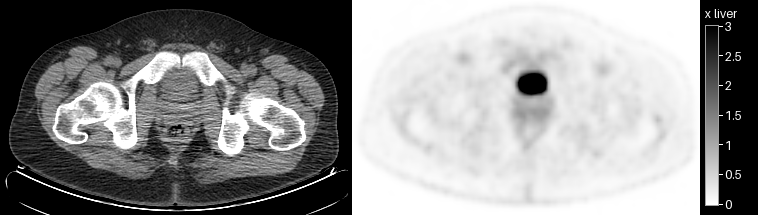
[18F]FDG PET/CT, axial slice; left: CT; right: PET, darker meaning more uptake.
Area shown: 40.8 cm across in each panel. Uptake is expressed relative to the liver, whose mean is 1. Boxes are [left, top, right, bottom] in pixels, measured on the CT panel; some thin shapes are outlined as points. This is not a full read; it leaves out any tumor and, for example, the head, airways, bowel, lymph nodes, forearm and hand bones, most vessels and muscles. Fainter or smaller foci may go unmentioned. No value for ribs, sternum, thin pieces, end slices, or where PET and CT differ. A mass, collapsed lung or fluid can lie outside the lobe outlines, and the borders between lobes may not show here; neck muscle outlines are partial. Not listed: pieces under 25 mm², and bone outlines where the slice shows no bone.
The slice passes through the pelvis.
| Structure | Location | Uptake |
|---|---|---|
| urinary bladder | [161, 67, 198, 100] | peak over 3 x liver, where the scale ends |
| left femoral artery | [250, 66, 255, 72] | - |
| right femoral artery | [105, 56, 112, 64] | - |
| left femoral vein | [241, 66, 247, 72] | - |
| right femoral vein | [112, 58, 120, 66] | - |
| left gluteus maximus | [194, 153, 295, 183] | mean uptake 0.2 times the liver's |
| right gluteus maximus | [73, 148, 150, 178] | mean uptake 0.3 times the liver's |
| left iliopsoas | [256, 75, 278, 96] | mean uptake 0.3 times the liver's |
| right iliopsoas | [82, 63, 105, 79] | mean uptake 0.3 times the liver's |
| left ischium | [218, 107, 248, 155] | mean uptake 0.4 times the liver's |
| left pubic bone | [182, 53, 222, 85] | mean uptake 0.4 times the liver's |
| right acetabulum, ischium and pubic bone | outline 159,53 168,53 177,58 162,71 155,82 139,81 136,84 136,141 128,148 117,146 105,123 122,110 128,109 129,97 123,85 | mean uptake 0.5 times the liver's |
| left femur | [238, 93, 305, 150] | mean uptake 0.2 times the liver's |
| right femur | [53, 81, 122, 143] | mean uptake 0.3 times the liver's |